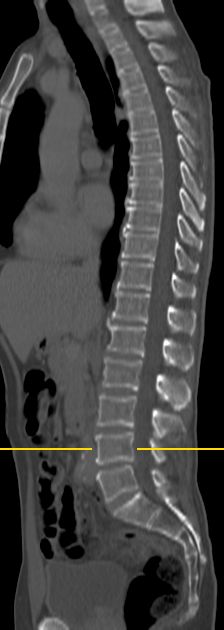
Sagittal CT along the spine; the yellow line, broken over the vertebra, marks the level of the next picture.
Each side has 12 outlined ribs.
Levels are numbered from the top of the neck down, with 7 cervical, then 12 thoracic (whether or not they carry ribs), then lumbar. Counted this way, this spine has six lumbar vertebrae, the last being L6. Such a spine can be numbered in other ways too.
Level: L5.
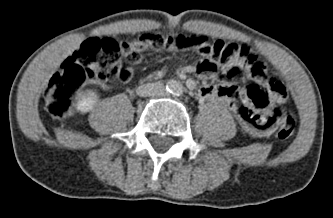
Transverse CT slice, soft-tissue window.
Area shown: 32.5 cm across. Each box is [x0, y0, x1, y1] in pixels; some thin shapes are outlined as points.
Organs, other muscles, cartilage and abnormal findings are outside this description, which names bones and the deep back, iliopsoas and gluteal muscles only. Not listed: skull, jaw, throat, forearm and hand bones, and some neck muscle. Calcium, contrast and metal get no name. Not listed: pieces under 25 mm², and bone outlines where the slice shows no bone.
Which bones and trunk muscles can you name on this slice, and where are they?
Labeled structures:
L5 vertebra: outline 154,99 171,99 182,104 188,115 191,140 200,147 194,157 191,157 190,149 184,148 179,157 172,155 164,160 156,178 152,178 155,165 148,150 135,151 136,143 129,148 122,138 114,135 131,132 146,105
Left deep back muscles: [163, 155, 228, 197]
Right deep back muscles: [91, 145, 150, 191]
Left psoas: [197, 102, 233, 141]
Right psoas: [89, 95, 134, 132]